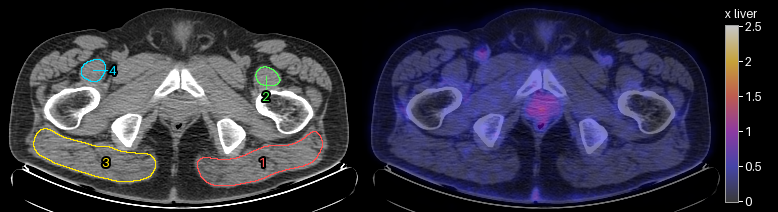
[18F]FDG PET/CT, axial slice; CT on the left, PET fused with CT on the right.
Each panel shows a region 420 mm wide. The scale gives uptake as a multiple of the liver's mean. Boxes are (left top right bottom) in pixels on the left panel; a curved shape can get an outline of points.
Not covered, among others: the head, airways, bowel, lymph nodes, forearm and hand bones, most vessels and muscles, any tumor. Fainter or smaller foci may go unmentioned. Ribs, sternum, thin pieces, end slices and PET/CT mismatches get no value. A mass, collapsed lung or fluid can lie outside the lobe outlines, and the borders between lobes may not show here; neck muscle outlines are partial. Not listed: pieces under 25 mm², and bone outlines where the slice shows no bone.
Pelvis.
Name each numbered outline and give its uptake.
1: left gluteus maximus, mean uptake 0.2 times the liver's
2: left iliopsoas, mean uptake 0.2 times the liver's
3: right gluteus maximus, mean uptake 0.2 times the liver's
4: right iliopsoas, mean uptake 0.3 times the liver's
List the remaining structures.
Right femoral artery: (113 52 117 57)
Left ischium: (217 118 244 153); mean uptake 0.4 times the liver's
Left pubic bone: (181 68 203 98); mean uptake 0.4 times the liver's
Right ischium: (111 114 140 146); mean uptake 0.5 times the liver's
Right pubic bone: (154 68 178 98); mean uptake 0.5 times the liver's
Left femur: (255 89 312 133); mean uptake 0.1 times the liver's
Right femur: (44 86 100 129); mean uptake 0.2 times the liver's